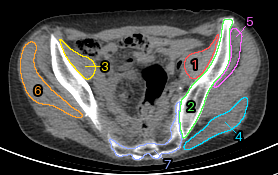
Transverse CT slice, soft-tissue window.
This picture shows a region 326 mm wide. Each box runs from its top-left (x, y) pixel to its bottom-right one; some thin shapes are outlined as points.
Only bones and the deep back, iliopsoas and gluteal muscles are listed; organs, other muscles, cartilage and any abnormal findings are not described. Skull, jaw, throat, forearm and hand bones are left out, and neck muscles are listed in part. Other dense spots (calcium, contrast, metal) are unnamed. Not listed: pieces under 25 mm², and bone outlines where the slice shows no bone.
Pelvic level.
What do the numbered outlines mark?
1: left iliopsoas
2: left ilium
3: right iliopsoas
4: left gluteus maximus
5: left gluteus minimus
6: right gluteus medius
7: sacrum
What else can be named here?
Right ilium: outline (51, 36) (59, 44) (70, 65) (88, 85) (95, 103) (97, 124) (56, 77) (52, 65)
Right gluteus maximus: outline (34, 103) (79, 124) (105, 142) (111, 154) (104, 154) (77, 141) (53, 134) (36, 114)
Left gluteus medius: outline (244, 35) (251, 39) (255, 47) (257, 65) (254, 75) (239, 94) (208, 115) (206, 108) (210, 100) (241, 62)
Right gluteus minimus: outline (41, 39) (46, 41) (52, 72) (72, 100) (56, 90) (39, 67) (37, 51)